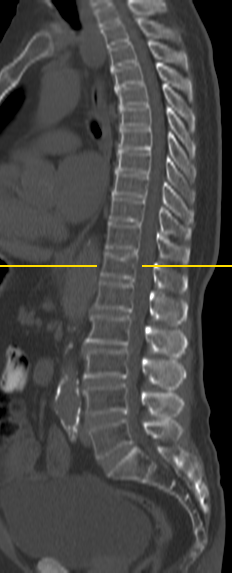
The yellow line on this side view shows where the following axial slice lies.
The line crosses the T12 vertebral body.
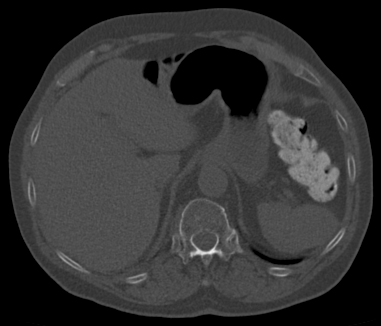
Axial CT, bone window.
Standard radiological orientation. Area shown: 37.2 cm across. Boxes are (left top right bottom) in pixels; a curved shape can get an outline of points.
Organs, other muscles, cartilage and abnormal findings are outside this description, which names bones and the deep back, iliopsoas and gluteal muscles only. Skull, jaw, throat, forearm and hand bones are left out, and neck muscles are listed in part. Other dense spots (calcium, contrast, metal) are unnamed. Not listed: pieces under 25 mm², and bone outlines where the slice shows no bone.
The T12 vertebra is at (178 198 234 266). Left 7th rib: (295 65 319 84). Left 8th rib: (335 110 347 129). Left 9th rib at (348 153 354 180). Left 10th rib at (323 227 345 252). The left 11th rib is at (269 267 291 275). Left 12th rib: (231 235 242 252). The right 8th rib is at (30 118 42 143). Right 9th rib: (27 178 34 204). The right 10th rib is at (55 250 88 272). The right 11th rib is at (126 273 145 283). Right 12th rib at (172 236 180 251). Left deep back muscles at (214 259 279 297). Right deep back muscles: (134 261 199 301).